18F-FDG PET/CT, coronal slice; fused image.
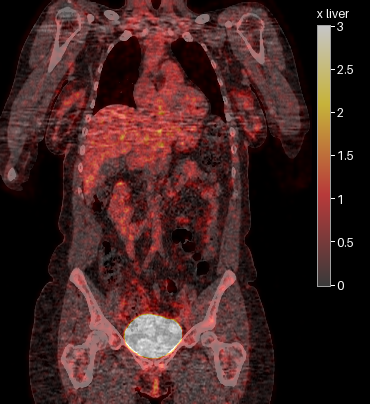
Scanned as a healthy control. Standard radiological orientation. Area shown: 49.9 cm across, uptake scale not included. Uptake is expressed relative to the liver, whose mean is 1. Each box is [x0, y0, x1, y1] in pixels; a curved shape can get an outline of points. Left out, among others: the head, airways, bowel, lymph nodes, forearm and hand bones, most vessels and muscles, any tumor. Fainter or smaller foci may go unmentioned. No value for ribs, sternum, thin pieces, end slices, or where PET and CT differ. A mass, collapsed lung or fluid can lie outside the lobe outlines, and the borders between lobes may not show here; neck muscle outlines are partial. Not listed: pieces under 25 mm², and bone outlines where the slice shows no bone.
The plane lies in the front part of the trunk.
Outlined structures:
- Urinary bladder: [135, 338, 168, 353]; peak over 3 x liver, where the scale ends
- Gallbladder: [107, 160, 123, 176]; mean uptake 0.3 times the liver's
- Liver: [82, 105, 195, 205]; mean uptake on this slice 1.0 times the whole liver's mean
- Left lower lobe: [219, 116, 224, 122]
- Right middle lobe: [93, 73, 137, 113]; mean uptake 0.2 times the liver's
- Left upper lobe: [171, 40, 223, 115]; mean uptake 0.2 times the liver's
- Right upper lobe: [101, 38, 139, 75]; mean uptake 0.2 times the liver's
- Pancreas: [141, 157, 170, 181]; mean uptake 0.5 times the liver's
- Stomach: [177, 132, 199, 150] and outline 168,149 170,149 169,153 166,153 164,156 160,157 159,159 151,161 150,163 147,163 146,166 142,166 141,161 144,160 145,158 147,157 156,157 157,155 165,154; mean uptake 0.8 times the liver's
- Left thyroid lobe: [160, 0, 167, 11]
- Right thyroid lobe: [145, 0, 151, 6]
- Myocardium: [169, 85, 208, 120]; mean uptake 0.6 times the liver's
- Right atrium: [133, 72, 154, 109]; mean uptake 0.7 times the liver's
- Left ventricle: [179, 91, 203, 116]; mean uptake 0.9 times the liver's
- Right ventricle: [148, 70, 182, 120]; mean uptake 1.0 times the liver's
- Aorta: [144, 44, 160, 75] and [151, 215, 160, 245]; mean uptake 0.8 times the liver's
- Left common iliac artery: [157, 246, 163, 257]
- Left iliac artery: [183, 303, 187, 312]
- Right common iliac artery: outline 152,246 156,246 156,251 154,252 151,260 147,263 143,270 141,266 143,265 144,259
- Right iliac artery: [118, 302, 123, 312]
- Left external iliac or femoral vein: [183, 313, 189, 327]
- Right external iliac or femoral vein: [117, 313, 121, 327]
- Pulmonary artery: [161, 61, 179, 74]; mean uptake 0.9 times the liver's
- Left gluteus medius: [224, 284, 245, 337]; mean uptake 0.2 times the liver's
- Right gluteus medius: [57, 287, 76, 346]; mean uptake 0.3 times the liver's
- Left gluteus minimus: [218, 293, 232, 339]; mean uptake 0.2 times the liver's
- Right gluteus minimus: [70, 291, 87, 342]; mean uptake 0.2 times the liver's
- Left iliopsoas: [188, 275, 220, 321]; mean uptake 0.3 times the liver's
- Right iliopsoas: [87, 280, 119, 322]; mean uptake 0.3 times the liver's
- Left hip bone: outline 227,269 234,274 234,282 221,293 215,310 215,322 212,327 205,327 199,334 199,339 191,346 180,346 164,368 155,365 155,360 166,356 174,350 182,340 183,335 192,326 204,320 211,300 216,295 221,278; mean uptake 0.7 times the liver's
- Right hip bone: outline 75,268 81,271 83,279 106,321 114,326 126,346 138,356 150,360 151,366 141,368 126,346 112,349 103,333 93,331 90,328 91,315 86,299 82,291 69,279 71,272; mean uptake 0.6 times the liver's
- Left clavicle: [196, 15, 208, 22] and [168, 28, 172, 34]
- Right clavicle: [104, 10, 117, 19] and [141, 28, 146, 34]
- Left femur: [200, 329, 245, 385]; mean uptake 0.5 times the liver's
- Right femur: [61, 331, 106, 388]; mean uptake 0.5 times the liver's
- Left humerus: [236, 13, 263, 63]; mean uptake 0.4 times the liver's
- Right humerus: [48, 6, 80, 72] and [8, 168, 14, 179]; mean uptake 0.3 times the liver's
- Left scapula: [225, 20, 231, 27]
- Right scapula: [87, 13, 93, 22] and [68, 1, 69, 5]
- Right ribs: [120, 31, 130, 40] and [108, 44, 112, 52] and [98, 64, 101, 72] and [94, 82, 97, 90] and [91, 101, 93, 107] and [85, 116, 90, 120] and [82, 127, 86, 135] and [80, 145, 83, 154] and [77, 164, 81, 170] and [77, 187, 81, 195]
- Left ribs: [183, 34, 192, 40] and [200, 44, 206, 50] and [211, 60, 215, 68] and [218, 78, 221, 85] and [222, 97, 226, 103] and [226, 114, 229, 120] and [230, 127, 234, 135] and [232, 146, 235, 153] and [232, 168, 234, 176] and [233, 192, 236, 194]
Increased uptake in or close to the urinary bladder lies at [124, 315, 181, 358]; peak over 3 x liver, where the scale ends. The bladder's uptake reaches beyond its CT outline.